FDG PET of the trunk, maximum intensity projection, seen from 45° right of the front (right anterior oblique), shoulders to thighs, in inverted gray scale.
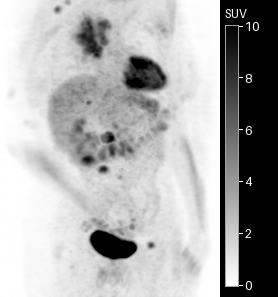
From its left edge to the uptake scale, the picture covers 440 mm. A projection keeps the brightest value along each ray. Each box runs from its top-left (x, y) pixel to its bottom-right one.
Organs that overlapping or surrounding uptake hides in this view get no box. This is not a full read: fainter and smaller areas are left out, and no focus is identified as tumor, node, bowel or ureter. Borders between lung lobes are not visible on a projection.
The heart is at (91, 47) to (169, 93), peak above SUV 10, the top of the scale. Liver (46, 73) to (154, 155): projected value about SUV 3.5. The right kidney is at (64, 112) to (99, 165), peak SUV 6.9 in this picture. The left kidney is at (104, 115) to (142, 164), peak SUV 5.6 in this picture. The urinary bladder is at (87, 229) to (139, 261), peak above SUV 10, the top of the scale.
A focus of increased uptake lies over the spine, at (99, 130) to (117, 143); peak above SUV 10, the top of the scale. An area of increased uptake lies in the chest, right of the midline, covering (71, 13) to (113, 62); peak SUV 9.2 in this picture. There is a focus of increased uptake over the spine (peak SUV 8.9 in this picture), at (97, 164) to (109, 174). A focus of increased uptake lies over the left femur, at (146, 242) to (156, 249); peak SUV 7.7 in this picture. A focus of increased uptake lies over the spine, at (85, 100) to (92, 105); peak SUV 6.8 in this picture. There is a focus of increased uptake in the lower neck or upper chest, right of the midline (peak SUV 6.4 in this picture), at (53, 5) to (62, 14).
Further increased uptake at (75, 140) to (135, 167), (150, 121) to (167, 133), (114, 227) to (125, 236), (95, 224) to (108, 229), (128, 223) to (135, 230) and (96, 220) to (102, 225) (highest among them: peak SUV 9.6 in this picture) lies outside the named organs, though on this projection it may overlap them.